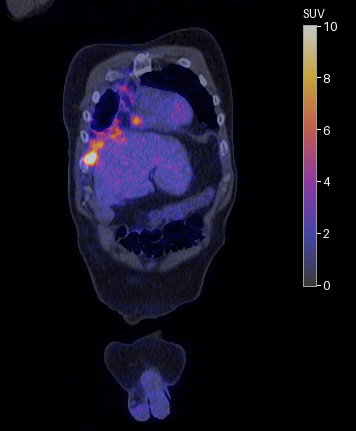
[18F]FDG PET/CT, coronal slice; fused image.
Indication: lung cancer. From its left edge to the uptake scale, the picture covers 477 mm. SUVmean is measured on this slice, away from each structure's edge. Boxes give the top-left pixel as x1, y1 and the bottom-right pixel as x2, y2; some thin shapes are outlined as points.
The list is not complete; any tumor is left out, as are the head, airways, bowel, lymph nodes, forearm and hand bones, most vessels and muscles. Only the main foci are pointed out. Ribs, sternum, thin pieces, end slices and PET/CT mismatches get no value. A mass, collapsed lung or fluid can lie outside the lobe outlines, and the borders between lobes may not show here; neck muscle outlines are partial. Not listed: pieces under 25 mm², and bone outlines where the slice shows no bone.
The plane lies in the front part of the trunk.
[{"structure": "gallbladder", "location": "x1=117 y1=195 x2=122 y2=201"}, {"structure": "liver", "location": "x1=94 y1=133 x2=190 y2=220", "uptake": "SUVmean 2.3"}, {"structure": "right middle lobe", "location": "x1=92 y1=94 x2=118 y2=130", "uptake": "SUVmean 0.8"}, {"structure": "left upper lobe", "location": "outline 168,67 187,69 195,77 212,101 212,113 216,126 208,126 205,121 199,121 192,105 177,91 159,89 142,81 143,77 148,73 161,73", "uptake": "SUVmean 0.4"}, {"structure": "right upper lobe", "location": "x1=105 y1=92 x2=111 y2=95"}, {"structure": "myocardium", "location": "x1=167 y1=94 x2=193 y2=125"}, {"structure": "left ventricle", "location": "x1=175 y1=103 x2=186 y2=117"}, {"structure": "right ventricle", "location": "x1=136 y1=88 x2=179 y2=128", "uptake": "SUVmean 1.6"}, {"structure": "sternum", "location": "x1=134 y1=54 x2=150 y2=76"}, {"structure": "right ribs", "location": "x1=107 y1=73 x2=109 y2=78 and x1=93 y1=92 x2=98 y2=102 and x1=84 y1=111 x2=89 y2=121 and x1=81 y1=131 x2=87 y2=141 and x1=80 y1=159 x2=86 y2=171"}, {"structure": "left ribs", "location": "x1=178 y1=58 x2=188 y2=66 and x1=199 y1=77 x2=204 y2=85 and x1=213 y1=96 x2=217 y2=106 and x1=217 y1=114 x2=222 y2=125 and x1=220 y1=142 x2=226 y2=155"}]
Increased uptake in the chest, right of the midline, next to the liver and the right middle lobe covers x1=81 y1=118 x2=125 y2=166 (peak above SUV 10, the top of the scale). A focus of increased uptake lies in the chest, right of the midline, at x1=120 y1=84 x2=128 y2=91; peak SUV 5.3 in this picture.